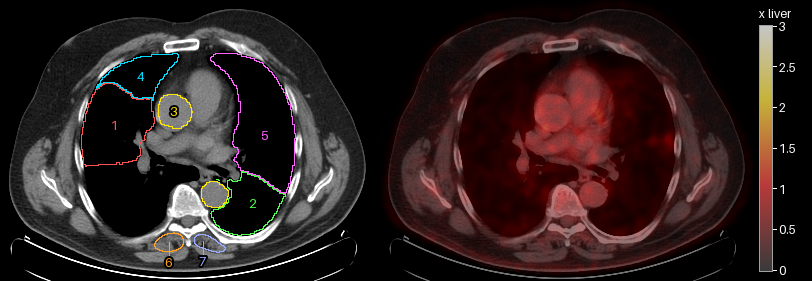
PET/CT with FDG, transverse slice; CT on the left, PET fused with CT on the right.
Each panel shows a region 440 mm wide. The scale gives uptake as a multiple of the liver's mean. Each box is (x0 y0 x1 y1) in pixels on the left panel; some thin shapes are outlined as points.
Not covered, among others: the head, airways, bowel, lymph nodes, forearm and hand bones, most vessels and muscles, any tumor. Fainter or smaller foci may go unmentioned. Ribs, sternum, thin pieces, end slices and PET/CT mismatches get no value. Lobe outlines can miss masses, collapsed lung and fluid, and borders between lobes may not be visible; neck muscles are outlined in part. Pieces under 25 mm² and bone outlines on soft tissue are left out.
Thoracic level.
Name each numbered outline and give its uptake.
1: middle lobe of the right lung, about 0.3 x liver
2: lower lobe of the left lung, about 0.3 x liver
3: aorta, about 0.8 x liver
4: upper lobe of the right lung, about 0.2 x liver
5: upper lobe of the left lung, about 0.3 x liver
6: right paraspinal muscles, about 0.3 x liver
7: left paraspinal muscles, about 0.3 x liver
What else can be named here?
Lower lobe of the right lung: (85 161 198 235); about 0.3 x liver
Left atrium: (194 135 213 150)
Pulmonary trunk: (187 72 220 120); about 0.7 x liver
Pulmonary artery: (155 135 186 154) and (232 171 238 178)
Left scapula: (308 170 332 200)
Right scapula: outline 42,171 54,181 58,192 66,199 71,207 66,206 54,190 43,181 41,177
Sternum: (164 38 199 52)
Vertebrae (parts of three levels): (172 185 203 217) and (194 223 203 227) and (169 225 205 237) and (186 240 190 245); about 0.7 x liver
Right ribs: (99 61 118 78) and (78 99 86 121) and (75 148 82 172) and (80 188 96 220) and (152 215 171 234)
Left ribs: (244 50 262 60) and (285 86 296 113) and (295 136 301 156) and (288 173 299 199) and outline 205,212 209,221 218,229 239,237 258,234 277,223 260,240 225,243 203,221